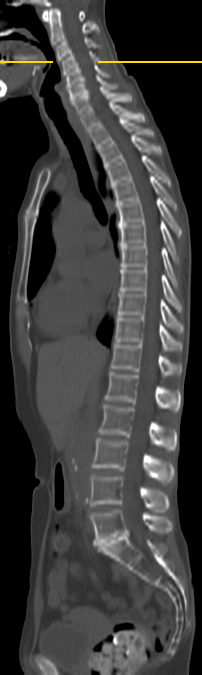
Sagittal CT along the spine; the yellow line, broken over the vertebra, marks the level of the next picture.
The line runs through the body of C4.
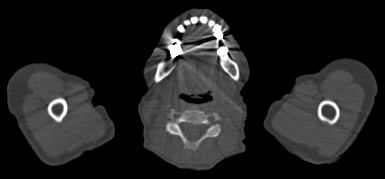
Transverse CT slice, bone window.
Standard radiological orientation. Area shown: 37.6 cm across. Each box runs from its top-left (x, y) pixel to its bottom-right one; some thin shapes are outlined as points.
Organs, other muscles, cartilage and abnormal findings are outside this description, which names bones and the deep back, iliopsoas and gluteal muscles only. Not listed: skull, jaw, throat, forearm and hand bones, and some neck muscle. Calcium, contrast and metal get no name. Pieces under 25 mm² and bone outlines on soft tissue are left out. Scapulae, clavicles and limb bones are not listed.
Structures:
C4 vertebra: (166, 109) to (220, 150)